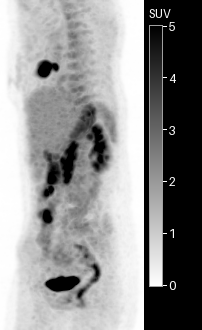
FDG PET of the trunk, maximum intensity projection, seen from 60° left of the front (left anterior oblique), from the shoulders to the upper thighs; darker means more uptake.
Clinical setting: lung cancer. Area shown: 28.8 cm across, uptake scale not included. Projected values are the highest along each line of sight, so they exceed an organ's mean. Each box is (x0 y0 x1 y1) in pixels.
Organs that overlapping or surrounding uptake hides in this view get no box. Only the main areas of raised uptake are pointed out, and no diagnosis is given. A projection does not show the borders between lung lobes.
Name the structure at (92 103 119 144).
Spleen, projected value about SUV 1.9.
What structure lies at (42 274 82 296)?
Urinary bladder, peak above SUV 5, the top of the scale.
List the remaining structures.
Right kidney: (48 131 84 191); peak above SUV 5, the top of the scale
Left kidney: (81 114 115 180); peak above SUV 5, the top of the scale
Liver: (25 85 104 179); projected value about SUV 2.0
A focus of increased uptake lies in the right lung field, in or next to the right upper lobe, at (34 59 59 78); peak above SUV 5, the top of the scale.
Further areas of uptake project over the abdomen or pelvis at (41 208 53 224), (91 263 100 282), (77 287 85 299), (42 188 49 197) and (47 185 54 195); brightest of these: peak above SUV 5, the top of the scale.